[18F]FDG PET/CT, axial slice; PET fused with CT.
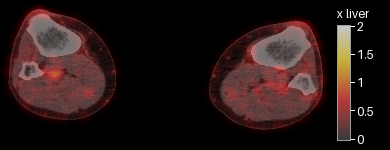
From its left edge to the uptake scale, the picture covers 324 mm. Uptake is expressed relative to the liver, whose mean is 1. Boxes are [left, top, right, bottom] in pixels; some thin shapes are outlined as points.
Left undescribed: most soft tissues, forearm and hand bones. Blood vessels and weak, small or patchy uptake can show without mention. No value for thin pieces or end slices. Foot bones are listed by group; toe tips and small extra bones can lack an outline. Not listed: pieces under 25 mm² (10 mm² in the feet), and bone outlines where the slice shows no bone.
The slice passes through the lower legs.
Left fibula, [289, 73, 315, 95], mean uptake 0.1 times the liver's. Right fibula [18, 61, 42, 80]: mean uptake 0.1 times the liver's. Left tibia [251, 26, 310, 69]: mean uptake 0.1 times the liver's. Right tibia [27, 13, 81, 57]: mean uptake 0.1 times the liver's.